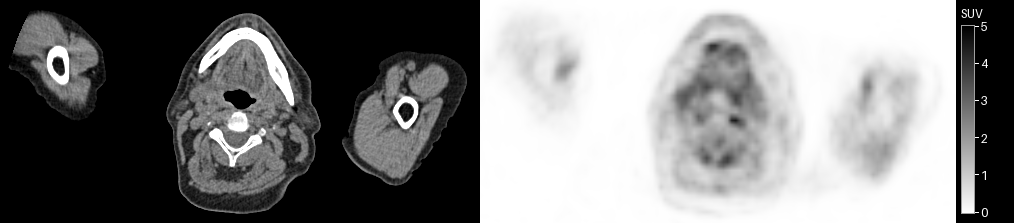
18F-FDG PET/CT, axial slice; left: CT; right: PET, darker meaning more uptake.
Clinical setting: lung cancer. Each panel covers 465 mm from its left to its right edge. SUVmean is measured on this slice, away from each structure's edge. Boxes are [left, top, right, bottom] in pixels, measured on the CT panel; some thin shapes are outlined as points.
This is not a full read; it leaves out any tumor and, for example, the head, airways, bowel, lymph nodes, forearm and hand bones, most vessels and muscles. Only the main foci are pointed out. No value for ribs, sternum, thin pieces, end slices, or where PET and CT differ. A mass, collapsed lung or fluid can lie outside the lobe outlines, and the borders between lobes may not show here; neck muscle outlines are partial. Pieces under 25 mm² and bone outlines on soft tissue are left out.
Level of the upper cervical spine.
Structures:
Left humerus: [394, 96, 417, 128]; SUVmean 0.6
Right humerus: [47, 45, 68, 84]; SUVmean 0.6
Cervical vertebrae (parts of two levels): [229, 112, 247, 130] and outline 261,129 265,133 259,135 260,142 238,154 234,165 229,164 231,158 228,152 212,137 220,132 223,141 231,148 237,149 245,145 251,135 259,135 and [211, 129, 220, 136]
There is a focus of increased uptake at the level of the upper neck, left of the midline, next to the spine (peak SUV 4.5 in this picture), at [250, 117, 260, 124]. Focal uptake at the level of the upper neck, over 4 cm in front of the spine, near the midline, at [228, 44, 239, 51]: peak SUV 4.0 in this picture. There is a focus of increased uptake at the level of the upper neck, near the midline, next to the spine (peak SUV 3.8 in this picture), at [241, 155, 251, 164]. Focal uptake at the level of the upper neck, left of the midline, in front of the spine, at [251, 91, 261, 104]: peak SUV 3.7 in this picture. A focus of increased uptake lies at the level of the upper neck, right of the midline, in front of the spine, at [221, 82, 231, 90]; peak SUV 3.6 in this picture. There is a focus of increased uptake at the level of the upper neck, over 4 cm in front of the spine (peak SUV 3.4 in this picture), at [247, 48, 257, 54].